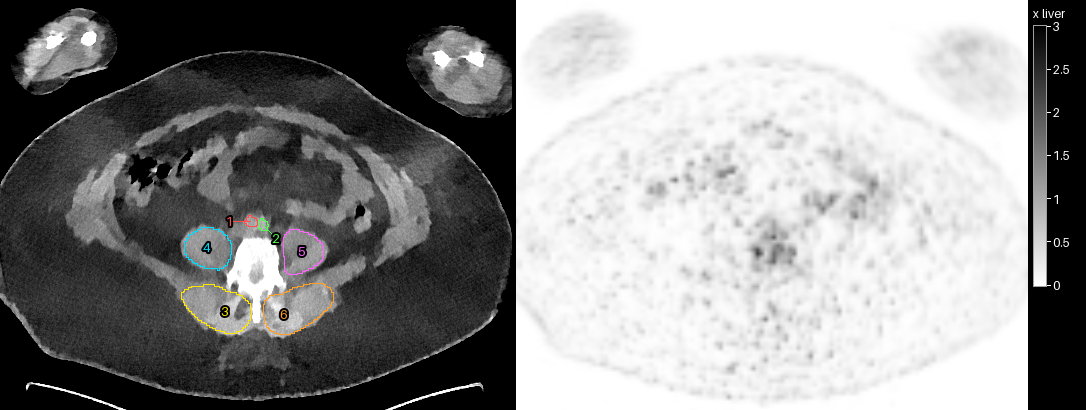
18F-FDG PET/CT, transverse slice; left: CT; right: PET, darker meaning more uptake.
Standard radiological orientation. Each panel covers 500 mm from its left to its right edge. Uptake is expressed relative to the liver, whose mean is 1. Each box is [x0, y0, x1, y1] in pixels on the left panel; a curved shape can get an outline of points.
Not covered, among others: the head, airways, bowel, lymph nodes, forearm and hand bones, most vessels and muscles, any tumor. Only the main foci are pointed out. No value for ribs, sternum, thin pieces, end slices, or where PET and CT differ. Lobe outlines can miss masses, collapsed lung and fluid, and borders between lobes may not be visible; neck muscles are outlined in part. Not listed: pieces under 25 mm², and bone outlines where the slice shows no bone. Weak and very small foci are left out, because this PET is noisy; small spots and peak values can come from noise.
Abdominal level.
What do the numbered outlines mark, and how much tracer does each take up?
1: right common iliac artery
2: left common iliac artery
3: right deep back muscles, mean uptake 0.2 times the liver's
4: right psoas, mean uptake 0.2 times the liver's
5: left psoas, mean uptake 0.2 times the liver's
6: left deep back muscles, mean uptake 0.2 times the liver's
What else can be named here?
Left common iliac vein: [246, 229, 251, 234]
Vertebra: [233, 239, 284, 322]; mean uptake 1.0 times the liver's